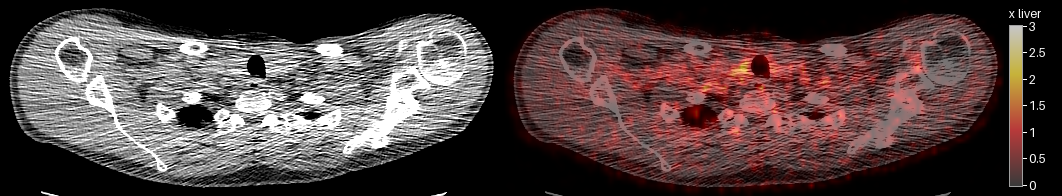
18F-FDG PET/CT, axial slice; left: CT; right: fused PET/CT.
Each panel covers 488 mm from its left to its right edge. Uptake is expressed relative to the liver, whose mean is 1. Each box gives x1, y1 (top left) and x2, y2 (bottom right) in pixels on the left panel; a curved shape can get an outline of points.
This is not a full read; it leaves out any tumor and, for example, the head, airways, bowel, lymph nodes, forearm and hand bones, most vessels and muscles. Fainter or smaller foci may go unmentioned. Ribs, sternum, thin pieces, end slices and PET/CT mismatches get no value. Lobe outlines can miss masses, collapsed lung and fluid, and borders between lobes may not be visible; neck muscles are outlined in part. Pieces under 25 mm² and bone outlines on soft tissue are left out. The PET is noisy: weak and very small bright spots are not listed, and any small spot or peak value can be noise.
The slice passes through the thoracic inlet.
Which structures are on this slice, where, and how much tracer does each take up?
| Structure | Location | Uptake |
|---|---|---|
| upper lobe of the right lung | x1=186 y1=111 x2=203 y2=119 | - |
| left paraspinal muscles | x1=259 y1=131 x2=290 y2=160 | about 0.4 x liver |
| right paraspinal muscles | x1=214 y1=131 x2=248 y2=160 | about 0.4 x liver |
| left clavicle | x1=315 y1=44 x2=342 y2=56 | - |
| right clavicle | x1=179 y1=42 x2=207 y2=54 | - |
| left humerus | x1=416 y1=29 x2=466 y2=85 | about 0.1 x liver |
| right humerus | x1=55 y1=37 x2=93 y2=84 | about 0.2 x liver |
| left scapula | outline 412,66 416,66 430,83 430,88 420,89 414,94 419,109 398,124 383,145 362,145 345,152 345,143 350,138 373,127 365,125 375,126 377,121 384,119 393,70 and x1=398 y1=40 x2=407 y2=51 | about 0.4 x liver |
| right scapula | outline 98,75 104,79 122,128 152,151 166,166 164,169 159,169 149,153 117,128 108,111 89,102 86,86 | about 0.4 x liver |
| vertebrae (parts of two levels) | x1=236 y1=91 x2=270 y2=111 and x1=262 y1=112 x2=288 y2=133 and x1=217 y1=114 x2=242 y2=134 | about 0.7 x liver |
| right ribs | x1=183 y1=94 x2=201 y2=103 and x1=157 y1=104 x2=175 y2=122 and x1=214 y1=110 x2=229 y2=123 | - |
| left ribs | x1=300 y1=94 x2=322 y2=104 and x1=280 y1=111 x2=339 y2=130 | - |
There is a focus of increased uptake in the lower neck or upper chest, right of the midline (up to 2.1 x liver), at x1=226 y1=61 x2=244 y2=76.